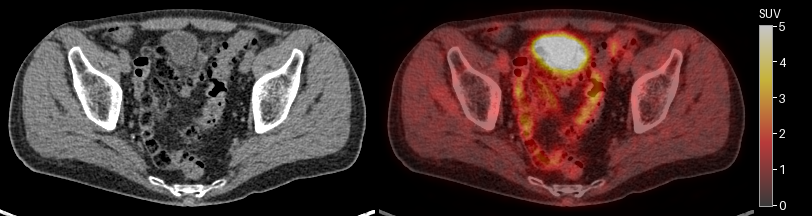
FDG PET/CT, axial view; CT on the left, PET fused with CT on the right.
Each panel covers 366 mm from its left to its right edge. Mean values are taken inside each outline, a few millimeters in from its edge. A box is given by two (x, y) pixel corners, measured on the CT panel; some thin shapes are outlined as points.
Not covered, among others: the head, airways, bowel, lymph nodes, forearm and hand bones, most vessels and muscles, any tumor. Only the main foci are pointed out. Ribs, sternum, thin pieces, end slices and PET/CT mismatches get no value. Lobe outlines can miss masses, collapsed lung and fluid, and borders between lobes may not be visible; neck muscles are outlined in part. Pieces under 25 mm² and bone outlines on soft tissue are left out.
Pelvis.
| Structure | Location | Uptake |
|---|---|---|
| urinary bladder | (162, 33)-(198, 64) | peak above SUV 5, the top of the scale |
| left external iliac artery | (245, 50)-(255, 58) | - |
| right external iliac artery | (119, 50)-(127, 58) | - |
| left external iliac vein | (239, 58)-(250, 72) | - |
| right external iliac vein | (121, 59)-(130, 72) | - |
| left gluteus maximus | outline (345, 118) (346, 135) (332, 151) (287, 161) (243, 183) (234, 180) (242, 165) (276, 145) (320, 132) | SUVmean 0.7 |
| right gluteus maximus | outline (27, 119) (50, 132) (89, 139) (123, 156) (140, 170) (147, 183) (139, 183) (120, 172) (87, 161) (42, 154) (28, 140) | SUVmean 0.7 |
| left gluteus medius | (284, 53)-(346, 137) | SUVmean 0.9 |
| right gluteus medius | (24, 58)-(67, 131) | SUVmean 0.9 |
| left gluteus minimus | outline (313, 52) (321, 56) (317, 94) (295, 123) (282, 126) (304, 87) (308, 61) | SUVmean 0.9 |
| right gluteus minimus | outline (51, 48) (61, 55) (70, 94) (83, 110) (86, 120) (70, 114) (51, 92) (48, 81) | SUVmean 1.2 |
| left iliopsoas | (251, 32)-(309, 74) | SUVmean 1.0 |
| right iliopsoas | (64, 32)-(120, 77) | SUVmean 0.9 |
| left ilium | (251, 48)-(303, 132) | SUVmean 0.9 |
| right ilium | (68, 47)-(121, 129) | SUVmean 0.9 |
| sacrum | outline (150, 176) (161, 179) (168, 187) (210, 185) (219, 179) (224, 179) (224, 183) (208, 189) (200, 197) (195, 192) (179, 191) (180, 195) (176, 195) (161, 184) (151, 183) | - |